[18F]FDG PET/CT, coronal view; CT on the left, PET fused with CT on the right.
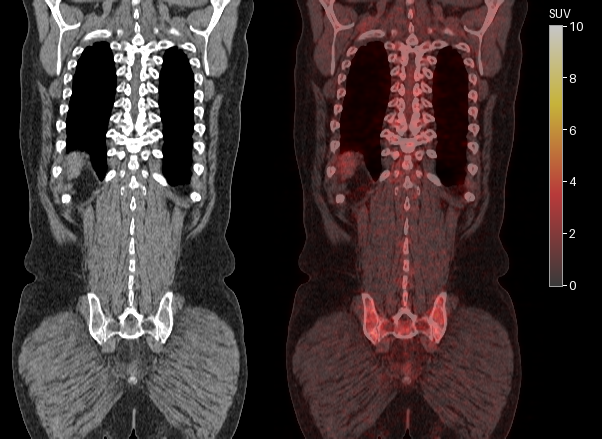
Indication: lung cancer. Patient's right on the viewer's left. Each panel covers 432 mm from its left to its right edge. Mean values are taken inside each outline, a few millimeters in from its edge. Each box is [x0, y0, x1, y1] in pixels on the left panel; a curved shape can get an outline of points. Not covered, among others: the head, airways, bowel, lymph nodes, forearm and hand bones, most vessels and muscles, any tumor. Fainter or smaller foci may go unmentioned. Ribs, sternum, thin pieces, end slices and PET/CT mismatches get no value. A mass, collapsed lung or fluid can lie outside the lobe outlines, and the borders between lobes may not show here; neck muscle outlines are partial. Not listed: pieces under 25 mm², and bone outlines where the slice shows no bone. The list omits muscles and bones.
The plane lies in the back part of the trunk.
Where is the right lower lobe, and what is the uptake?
At [66, 68, 115, 177]; SUVmean 0.6.
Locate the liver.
At [67, 152, 82, 177].
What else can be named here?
Right upper lobe: [76, 43, 112, 68]; SUVmean 0.7
Left lower lobe: [159, 49, 193, 183]; SUVmean 0.6